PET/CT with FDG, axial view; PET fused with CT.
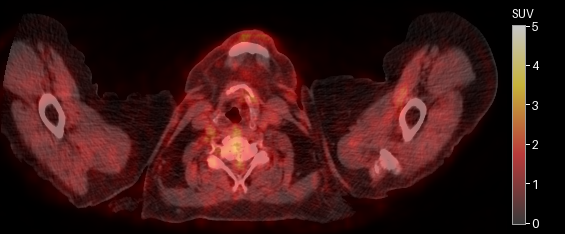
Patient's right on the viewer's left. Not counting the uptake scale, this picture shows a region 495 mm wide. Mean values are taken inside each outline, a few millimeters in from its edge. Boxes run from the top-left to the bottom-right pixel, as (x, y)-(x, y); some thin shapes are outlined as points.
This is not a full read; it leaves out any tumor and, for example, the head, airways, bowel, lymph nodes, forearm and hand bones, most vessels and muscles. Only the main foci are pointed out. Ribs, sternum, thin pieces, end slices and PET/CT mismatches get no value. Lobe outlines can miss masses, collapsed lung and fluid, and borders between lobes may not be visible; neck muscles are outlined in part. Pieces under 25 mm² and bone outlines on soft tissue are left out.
Level of the lower cervical spine.
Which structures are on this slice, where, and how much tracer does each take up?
Left paraspinal muscles (part), (249, 170)-(276, 194), mean SUV 1.1. Right paraspinal muscles (part), (201, 172)-(228, 194), mean SUV 1.3. Left humerus, (399, 98)-(425, 143), mean SUV 0.8. The right humerus is at (39, 93)-(64, 138), mean SUV 0.7. Left scapula: (375, 150)-(400, 174). The cervical vertebrae (parts of two levels) are at (208, 136)-(265, 160) and (252, 150)-(268, 163) and (208, 155)-(223, 164) and outline (263, 161) (267, 161) (255, 164) (247, 177) (243, 179) (243, 184) (247, 188) (245, 191) (240, 183) (234, 191) (234, 178) (222, 167) (212, 167) (209, 164) (225, 165) (235, 175) (243, 175) (254, 162), mean SUV 2.3.